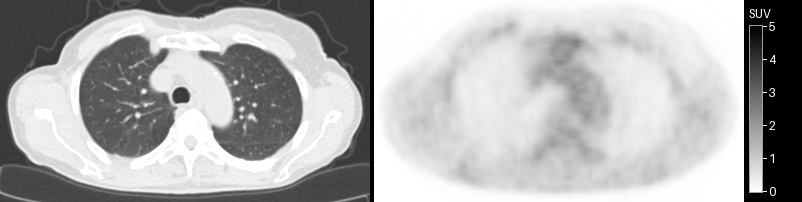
18F-FDG PET/CT, transverse slice (lung window); left: CT; right: PET, darker meaning more uptake.
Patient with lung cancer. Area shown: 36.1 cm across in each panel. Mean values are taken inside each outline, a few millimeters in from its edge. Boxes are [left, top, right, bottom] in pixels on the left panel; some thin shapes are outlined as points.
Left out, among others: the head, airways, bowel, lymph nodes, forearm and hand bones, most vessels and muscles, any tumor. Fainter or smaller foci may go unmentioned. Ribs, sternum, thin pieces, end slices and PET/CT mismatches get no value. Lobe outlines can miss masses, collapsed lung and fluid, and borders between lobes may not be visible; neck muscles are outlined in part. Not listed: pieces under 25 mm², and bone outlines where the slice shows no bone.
Thoracic level.
Left lower lobe at [215, 138, 284, 160]. The left upper lobe is at [200, 44, 302, 143], SUVmean 0.5. Right upper lobe [78, 35, 176, 157]: SUVmean 0.5. Aorta, [180, 58, 230, 123], SUVmean 1.7. Left deep back muscles [194, 158, 222, 179]: SUVmean 1.0. The right deep back muscles are at [155, 158, 184, 177], SUVmean 1.0. Left scapula: outline 332,111 340,113 338,118 328,123 315,144 288,166 287,177 276,180 284,166 319,136 326,115. Right scapula: outline 36,109 45,109 51,113 60,138 96,165 100,176 81,171 84,167 82,159 57,138 48,119 35,115. Sternum: [159, 32, 218, 49]. Vertebrae (parts of two levels): [177, 110, 205, 128] and outline 179,129 202,132 205,145 218,153 222,163 215,163 202,152 194,152 199,143 194,134 185,135 182,140 188,152 177,152 165,162 159,162 160,155 177,142 and [185, 153, 196, 174]. Right ribs: [109, 27, 131, 42] and [71, 73, 79, 114] and outline 172,129 175,132 174,139 154,162 132,166 135,160 160,146 and [88, 143, 110, 162]. Left ribs: [240, 35, 265, 48] and [294, 72, 307, 97] and [292, 123, 307, 148] and outline 209,131 217,145 234,158 252,163 271,161 270,165 259,171 251,171 225,162 207,142 206,135.